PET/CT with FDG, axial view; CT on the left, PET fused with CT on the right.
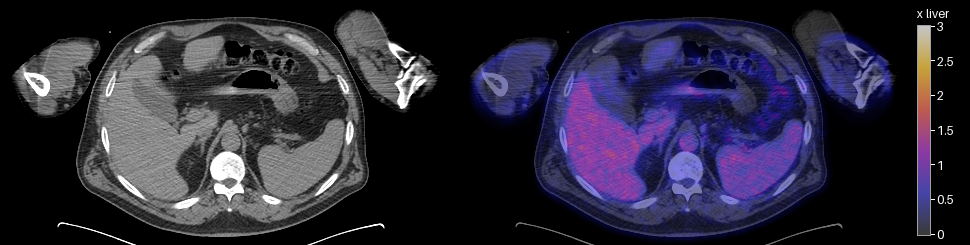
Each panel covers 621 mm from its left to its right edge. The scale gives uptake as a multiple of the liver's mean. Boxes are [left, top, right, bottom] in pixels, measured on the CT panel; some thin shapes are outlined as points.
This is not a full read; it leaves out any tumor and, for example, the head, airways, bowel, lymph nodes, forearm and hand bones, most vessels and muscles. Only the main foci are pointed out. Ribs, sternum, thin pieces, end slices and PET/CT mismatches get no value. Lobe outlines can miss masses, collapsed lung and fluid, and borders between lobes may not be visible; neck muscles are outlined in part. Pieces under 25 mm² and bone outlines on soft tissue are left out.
Abdomen.
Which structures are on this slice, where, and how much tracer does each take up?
Structures:
Right adrenal gland: [195, 136, 209, 154]
Gallbladder: [133, 81, 176, 121]; mean uptake 0.4 times the liver's
Liver: [107, 55, 217, 199] and [183, 36, 223, 72]; mean uptake on this slice 1.0 times the whole liver's mean
Spleen: [257, 120, 343, 197]; mean uptake 0.8 times the liver's
Stomach: [215, 68, 297, 114]; mean uptake 0.3 times the liver's
Aorta: [220, 133, 239, 151]; mean uptake 0.9 times the liver's
Inferior vena cava: [196, 125, 212, 135]; mean uptake 1.0 times the liver's
Portal and splenic vein: [185, 109, 203, 121] and [282, 135, 297, 139]; mean uptake 0.7 times the liver's
Left deep back muscles: [232, 195, 275, 218]; mean uptake 0.3 times the liver's
Right deep back muscles: [179, 197, 225, 221]; mean uptake 0.3 times the liver's
Left humerus: [396, 64, 422, 107]; mean uptake 0.2 times the liver's
Right humerus: [24, 72, 49, 96]; mean uptake 0.3 times the liver's
Vertebra: [211, 152, 243, 181] and [215, 184, 243, 199]; mean uptake 0.5 times the liver's
Right ribs: [106, 75, 114, 96] and [102, 127, 109, 152] and [118, 176, 146, 199] and [175, 198, 199, 207]
Left ribs: [338, 75, 348, 93] and [346, 122, 352, 144] and [315, 175, 336, 195] and [263, 195, 279, 203]